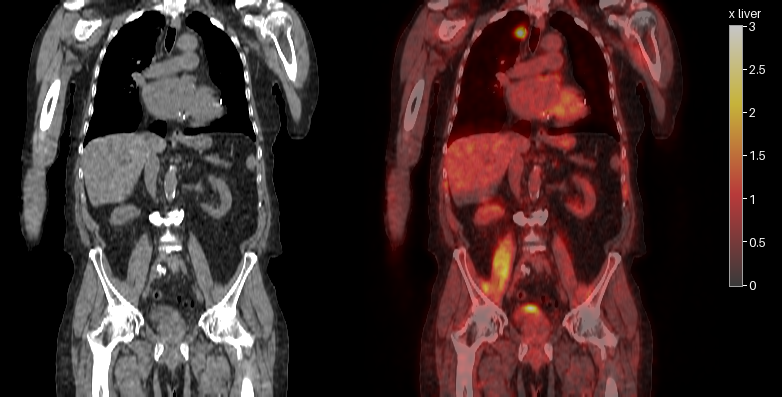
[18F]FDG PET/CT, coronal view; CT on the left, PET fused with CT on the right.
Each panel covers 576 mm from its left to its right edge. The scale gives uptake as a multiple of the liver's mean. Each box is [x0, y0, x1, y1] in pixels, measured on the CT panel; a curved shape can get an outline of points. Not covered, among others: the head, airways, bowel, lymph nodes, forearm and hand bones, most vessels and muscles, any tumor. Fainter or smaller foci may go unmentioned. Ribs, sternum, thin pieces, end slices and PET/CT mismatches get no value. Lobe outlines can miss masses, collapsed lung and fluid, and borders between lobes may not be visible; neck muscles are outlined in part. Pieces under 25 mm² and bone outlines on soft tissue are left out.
The plane lies in the middle of the trunk.
[{"structure": "left adrenal gland", "location": "[188, 163, 191, 165]"}, {"structure": "urinary bladder", "location": "[150, 306, 185, 327]", "uptake": "peak uptake 2.9 times the liver's mean"}, {"structure": "left kidney", "location": "[201, 175, 231, 218]", "uptake": "mean uptake 0.8 times the liver's"}, {"structure": "right kidney", "location": "[110, 206, 138, 224]", "uptake": "mean uptake 1.1 times the liver's"}, {"structure": "liver", "location": "[83, 134, 145, 205] and [157, 138, 165, 152]", "uptake": "mean uptake on this slice 1.0 times the whole liver's mean"}, {"structure": "left lower lobe", "location": "outline 214,122 235,122 236,125 245,125 246,128 252,128 254,140 249,137 248,133 243,133 242,130 200,130 199,133 185,133 186,128 208,128"}, {"structure": "right lower lobe", "location": "[85, 103, 141, 143] and [150, 122, 165, 137]", "uptake": "mean uptake 0.4 times the liver's"}, {"structure": "right middle lobe", "location": "[91, 75, 138, 121]", "uptake": "mean uptake 0.3 times the liver's"}, {"structure": "left upper lobe", "location": "outline 192,13 201,13 202,16 209,19 212,25 215,25 220,31 224,31 232,46 235,47 242,69 243,90 251,127 246,127 245,124 236,124 235,121 220,121 227,115 228,106 225,102 222,102 222,91 219,84 215,83 209,74 209,59 206,55 203,38 194,27 190,27 187,24 187,19 190,18", "uptake": "mean uptake 0.2 times the liver's"}, {"structure": "right upper lobe", "location": "[99, 13, 164, 80]", "uptake": "mean uptake 0.3 times the liver's"}, {"structure": "pancreas", "location": "[209, 156, 228, 165]"}, {"structure": "spleen", "location": "[246, 153, 255, 171]"}, {"structure": "stomach", "location": "[179, 134, 211, 149]", "uptake": "mean uptake 1.1 times the liver's"}, {"structure": "myocardium", "location": "[188, 88, 222, 124]", "uptake": "mean uptake 1.0 times the liver's"}, {"structure": "left atrium", "location": "[144, 78, 194, 118]", "uptake": "mean uptake 0.9 times the liver's"}, {"structure": "left ventricle", "location": "[189, 97, 208, 112]"}, {"structure": "aorta", "location": "[165, 166, 175, 199] and [178, 34, 196, 49]", "uptake": "mean uptake 0.7 times the liver's"}, {"structure": "left iliac vein", "location": "[165, 256, 186, 274] and [196, 288, 202, 302]"}, {"structure": "right iliac vein", "location": "[149, 256, 163, 280] and [143, 288, 148, 296]"}, {"structure": "inferior vena cava", "location": "[143, 134, 158, 196]", "uptake": "mean uptake 0.8 times the liver's"}, {"structure": "pulmonary artery", "location": "[145, 53, 197, 77]", "uptake": "mean uptake 0.8 times the liver's"}, {"structure": "left gluteus medius", "location": "[251, 266, 270, 324]", "uptake": "mean uptake 0.5 times the liver's"}, {"structure": "right gluteus medius", "location": "[73, 263, 94, 330]", "uptake": "mean uptake 0.5 times the liver's"}, {"structure": "left gluteus minimus", "location": "[239, 278, 254, 327]", "uptake": "mean uptake 0.4 times the liver's"}, {"structure": "right gluteus minimus", "location": "[90, 272, 104, 324]", "uptake": "mean uptake 0.5 times the liver's"}, {"structure": "left iliopsoas", "location": "outline 191,238 199,244 199,249 202,250 214,284 225,284 226,281 229,281 242,259 239,277 217,305 206,305 203,294 198,287 190,258 and [233, 353, 238, 362]", "uptake": "mean uptake 0.8 times the liver's"}, {"structure": "right iliopsoas", "location": "[105, 238, 150, 305]", "uptake": "mean uptake 1.4 times the liver's away from the foci"}, {"structure": "left ilium and acetabulum", "location": "outline 245,253 254,253 256,262 251,266 240,288 240,293 235,303 235,315 220,315 213,324 208,325 209,333 205,333 199,327 198,322 201,316 207,312 207,309 217,306 218,303 225,299 236,281 239,280 244,265", "uptake": "mean uptake 0.6 times the liver's"}, {"structure": "left pubic bone", "location": "[180, 344, 188, 358]"}, {"structure": "right ilium and acetabulum", "location": "outline 97,247 101,250 101,265 107,280 112,284 114,290 130,306 134,306 139,315 142,316 143,324 138,333 135,333 135,325 128,318 121,318 120,315 110,315 108,312 108,297 93,259 89,255 90,250 96,250", "uptake": "mean uptake 0.6 times the liver's"}, {"structure": "right pubic bone", "location": "[154, 344, 163, 358]"}, {"structure": "left clavicle", "location": "[236, 0, 260, 8]"}, {"structure": "left femur", "location": "[211, 316, 252, 362] and [241, 375, 253, 396]", "uptake": "mean uptake 0.3 times the liver's"}, {"structure": "right femur", "location": "[87, 313, 132, 396]", "uptake": "mean uptake 0.4 times the liver's"}, {"structure": "left humerus", "location": "[264, 13, 295, 80]", "uptake": "mean uptake 0.4 times the liver's"}, {"structure": "right humerus", "location": "[40, 81, 59, 130]", "uptake": "mean uptake 0.2 times the liver's"}, {"structure": "left scapula", "location": "outline 269,0 281,3 282,12 270,12 266,16 263,22 265,34 265,37 263,37 259,28 245,24 245,19 246,16 262,16 266,12", "uptake": "mean uptake 0.5 times the liver's"}, {"structure": "right scapula", "location": "[65, 0, 102, 40]", "uptake": "mean uptake 0.6 times the liver's"}, {"structure": "vertebrae (parts of four levels)", "location": "[164, 0, 185, 8] and [166, 6, 180, 15] and [160, 219, 172, 224] and [162, 234, 172, 240] and [166, 247, 179, 252]"}, {"structure": "right ribs", "location": "[157, 6, 162, 8] and [127, 9, 141, 21] and [108, 31, 116, 40] and [100, 50, 104, 58] and [95, 66, 98, 77] and [92, 84, 95, 96] and [89, 106, 92, 115] and [84, 122, 88, 133] and [79, 144, 82, 152] and [79, 169, 81, 177]"}, {"structure": "left ribs", "location": "[211, 19, 222, 30] and [232, 38, 238, 46] and [240, 53, 245, 65] and [244, 72, 247, 80] and [246, 91, 249, 99] and [249, 106, 251, 115] and [252, 122, 257, 133] and [258, 147, 261, 158] and [258, 175, 259, 180]"}]
Increased uptake in or close to the urinary bladder lies at [162, 306, 171, 312]; peak uptake 2.9 times the liver's mean.
There is a focus of increased uptake in the right lung field, in or next to the right upper lobe (peak above 3 times the liver's mean, the top of the scale), at [150, 25, 161, 37]. There is a focus of increased uptake in the right iliopsoas (peak uptake 2.4 times the liver's mean), at [137, 263, 142, 277]. A focus of increased uptake lies in the right iliopsoas, at [131, 259, 134, 265]; peak uptake 2.1 times the liver's mean.